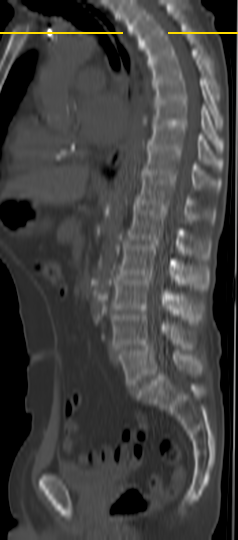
Sagittal CT along the spine; the yellow line, broken over the vertebra, marks the level of the next picture.
The line runs through the body of T5.
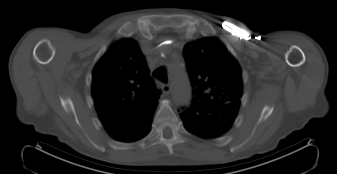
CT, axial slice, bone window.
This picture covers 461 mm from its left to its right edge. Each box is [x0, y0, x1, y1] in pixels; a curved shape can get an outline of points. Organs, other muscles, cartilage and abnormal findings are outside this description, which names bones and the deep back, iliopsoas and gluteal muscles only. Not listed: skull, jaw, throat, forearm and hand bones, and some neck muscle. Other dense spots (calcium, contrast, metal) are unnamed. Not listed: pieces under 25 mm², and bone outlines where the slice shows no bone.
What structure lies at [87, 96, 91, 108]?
Right 4th rib.
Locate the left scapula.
Outline 266,104 272,106 270,114 256,126 252,135 242,145 231,150 232,147 241,144 250,136.
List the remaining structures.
Right scapula: outline 61,97 70,98 79,124 89,138 102,146 103,150 96,147 90,141 76,122 74,115 64,109
Right deep back muscles: [145, 144, 166, 155]
Left humerus: [285, 45, 304, 66]
Left clavicle: [185, 24, 195, 36]
Left deep back muscles: [174, 144, 194, 155]
Right 2nd rib: [94, 45, 104, 61]
Right 6th rib: outline 153,125 155,125 157,132 132,147 114,148 110,145 111,142 139,142 150,134
Sternum: [143, 14, 191, 29]
Left 4th rib: [242, 94, 246, 106]
Right clavicle: [139, 24, 152, 38]
Right humerus: [33, 39, 55, 64]
Right 1st rib: [119, 29, 130, 36]
Left 5th rib: [235, 115, 242, 126]
Right 5th rib: [93, 118, 100, 129]
T5 vertebra: [154, 101, 177, 122] and [167, 145, 172, 153]
Right 3rd rib: [86, 74, 90, 86]
Left 3rd rib: [243, 71, 246, 82]
Left 6th rib: [214, 136, 231, 146] and [177, 122, 189, 134]
Left 2nd rib: [227, 43, 236, 56]
Part of T6: outline 164,124 175,124 177,133 187,141 175,142 171,145 156,143 143,148 147,141 157,135 158,127